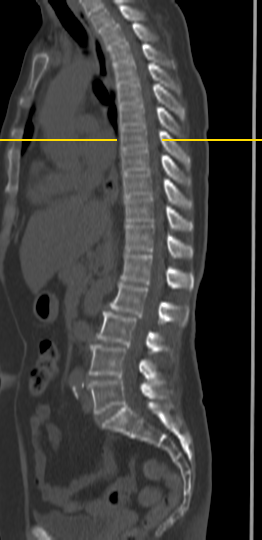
The yellow line on this side view shows where the following axial slice lies.
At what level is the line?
Level: T8.
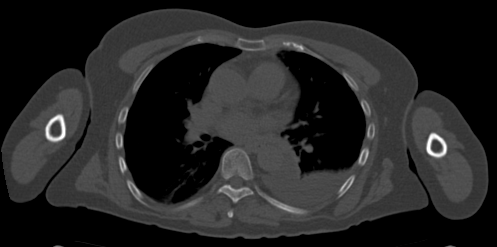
Transverse CT slice, bone window.
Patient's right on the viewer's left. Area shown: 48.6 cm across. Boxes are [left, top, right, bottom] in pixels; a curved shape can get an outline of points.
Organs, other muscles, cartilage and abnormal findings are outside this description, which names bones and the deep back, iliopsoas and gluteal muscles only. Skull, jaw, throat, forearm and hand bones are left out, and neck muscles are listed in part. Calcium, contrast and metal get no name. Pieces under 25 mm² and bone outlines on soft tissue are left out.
On this slice:
Part of T7: [228, 209, 233, 216]
T8: [221, 148, 251, 179] and [217, 185, 253, 201]
Left rib 3: [297, 45, 322, 59]
Left rib 4: [343, 74, 357, 90]
Left rib 5: [361, 100, 370, 116]
Left rib 6: [368, 125, 374, 139]
Left rib 7: [358, 149, 368, 165]
Left rib 8: [337, 175, 353, 197]
Left rib 9: [255, 186, 305, 213]
Right rib 3: [188, 37, 202, 44]
Right rib 4: [132, 66, 151, 93]
Right rib 5: [118, 108, 126, 124]
Right rib 6: [115, 134, 122, 148]
Right rib 7: [120, 157, 126, 173]
Right rib 8: [127, 180, 146, 205]
Right rib 9: [181, 198, 202, 208]
Sternum: [236, 38, 265, 50]
Left humerus: [426, 132, 447, 158]
Right humerus: [45, 113, 66, 142]
Left paraspinal muscles: [238, 198, 276, 219]
Right paraspinal muscles: [195, 197, 228, 219]